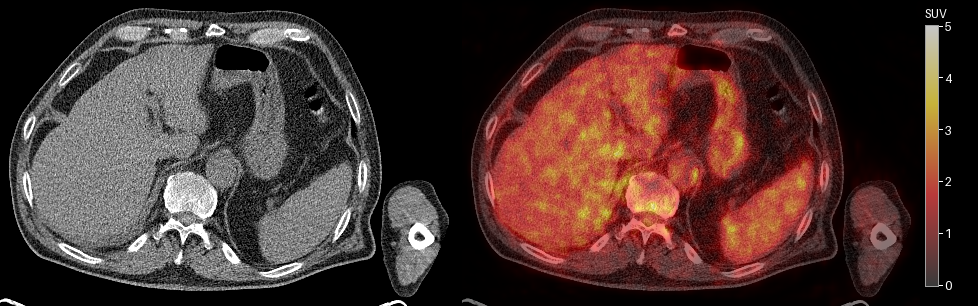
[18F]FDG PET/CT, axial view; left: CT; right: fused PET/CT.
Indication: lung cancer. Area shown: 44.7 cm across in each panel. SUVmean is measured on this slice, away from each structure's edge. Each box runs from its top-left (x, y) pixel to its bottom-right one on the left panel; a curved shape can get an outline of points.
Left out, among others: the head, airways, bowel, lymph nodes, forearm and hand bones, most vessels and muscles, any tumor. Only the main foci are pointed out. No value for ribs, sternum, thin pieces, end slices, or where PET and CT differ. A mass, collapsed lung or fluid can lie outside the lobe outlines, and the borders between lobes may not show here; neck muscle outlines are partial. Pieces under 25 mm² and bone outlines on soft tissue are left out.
Abdomen.
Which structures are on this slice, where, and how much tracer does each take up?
Outlined structures:
- Liver: (31, 44) to (213, 242); SUVmean 2.1
- Spleen: (259, 163) to (352, 263); SUVmean 2.2
- Stomach: (209, 42) to (287, 178); SUVmean 1.6
- Aorta: (205, 153) to (236, 186); SUVmean 1.9
- Inferior vena cava: (156, 146) to (175, 158)
- Portal and splenic vein: (148, 96) to (159, 114) and (154, 116) to (161, 129)
- Left deep back muscles: (188, 241) to (239, 277); SUVmean 0.8
- Right deep back muscles: (120, 236) to (176, 269); SUVmean 0.8
- Left humerus: (409, 222) to (433, 250); SUVmean 0.5
- Sternum: (207, 24) to (223, 35)
- Vertebra: (163, 186) to (216, 217) and outline (169, 219) (185, 227) (199, 224) (207, 235) (210, 248) (196, 232) (189, 232) (182, 243) (179, 230) (175, 228) (165, 229) (156, 239) (154, 236)
- Right ribs: (60, 64) to (79, 83) and (25, 116) to (34, 137) and (23, 172) to (31, 205) and (128, 235) to (145, 251) and (59, 243) to (99, 262)
- Left ribs: (346, 93) to (359, 120) and (359, 161) to (365, 188) and (334, 209) to (350, 239) and (223, 245) to (239, 263) and (263, 263) to (302, 277)